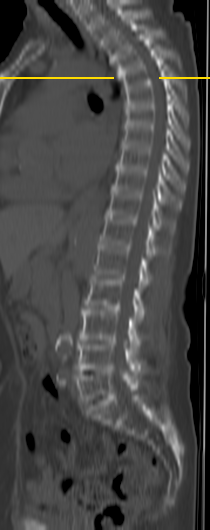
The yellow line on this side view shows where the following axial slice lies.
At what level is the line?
The slice is at T5.
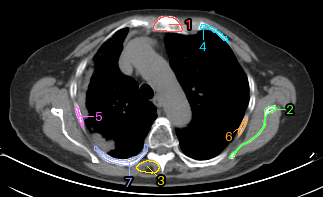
Transverse CT slice, soft-tissue window.
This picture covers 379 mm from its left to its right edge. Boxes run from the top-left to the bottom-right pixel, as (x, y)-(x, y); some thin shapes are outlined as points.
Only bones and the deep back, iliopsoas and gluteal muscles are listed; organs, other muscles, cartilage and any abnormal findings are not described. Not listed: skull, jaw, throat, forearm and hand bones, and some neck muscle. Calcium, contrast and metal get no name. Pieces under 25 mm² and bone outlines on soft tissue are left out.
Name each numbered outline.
1: sternum
2: left scapula
3: right deep back muscles
4: left 2nd rib
5: right 5th rib
6: left 5th rib
7: right 6th rib
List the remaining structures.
T5 vertebra: (148, 123)-(173, 147) and (148, 155)-(173, 169)
Part of T6: (162, 153)-(173, 157)
Left 3rd rib: (248, 76)-(253, 91)
Left 4th rib: (249, 97)-(253, 110)
Left 6th rib: outline (176, 142) (177, 149) (184, 156) (196, 162) (208, 161) (224, 155) (213, 164) (189, 166) (175, 153) (173, 148)
Right 2nd rib: (105, 22)-(132, 40)
Right 3rd rib: (76, 62)-(84, 76)
Right 4th rib: (71, 84)-(75, 97)
Right scapula: outline (52, 108) (61, 109) (63, 125) (67, 134) (85, 147) (98, 161) (94, 162) (90, 154) (84, 148) (72, 141) (64, 133) (62, 121) (59, 116) (52, 112)
Left deep back muscles: (166, 160)-(186, 172)